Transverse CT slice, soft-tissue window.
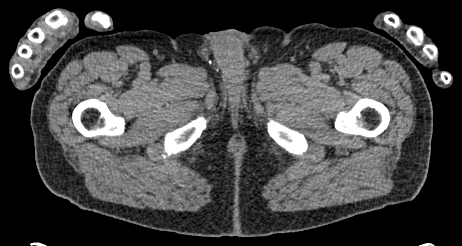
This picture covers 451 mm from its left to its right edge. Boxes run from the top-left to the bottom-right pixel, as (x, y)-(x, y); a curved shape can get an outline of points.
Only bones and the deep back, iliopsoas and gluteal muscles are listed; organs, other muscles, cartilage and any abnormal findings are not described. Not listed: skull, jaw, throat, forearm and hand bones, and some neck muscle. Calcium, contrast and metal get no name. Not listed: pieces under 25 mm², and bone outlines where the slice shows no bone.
Pelvis.
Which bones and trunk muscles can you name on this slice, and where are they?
Left ischiopubic ramus and ischium: (267, 119)-(306, 154). Right ischiopubic ramus and ischium: (166, 116)-(206, 154). Left femur: (335, 98)-(389, 136). Right femur at (72, 99)-(123, 136). The left gluteus maximus is at (267, 149)-(392, 209). Right gluteus maximus at (72, 147)-(208, 208).